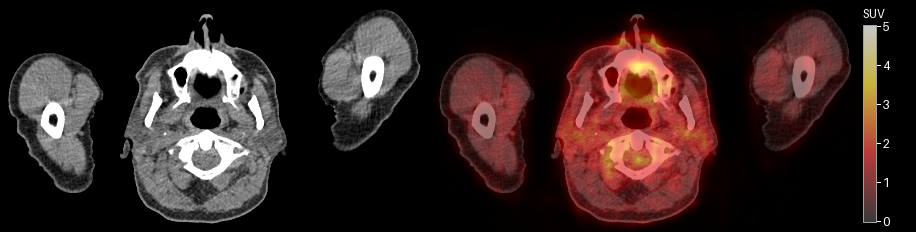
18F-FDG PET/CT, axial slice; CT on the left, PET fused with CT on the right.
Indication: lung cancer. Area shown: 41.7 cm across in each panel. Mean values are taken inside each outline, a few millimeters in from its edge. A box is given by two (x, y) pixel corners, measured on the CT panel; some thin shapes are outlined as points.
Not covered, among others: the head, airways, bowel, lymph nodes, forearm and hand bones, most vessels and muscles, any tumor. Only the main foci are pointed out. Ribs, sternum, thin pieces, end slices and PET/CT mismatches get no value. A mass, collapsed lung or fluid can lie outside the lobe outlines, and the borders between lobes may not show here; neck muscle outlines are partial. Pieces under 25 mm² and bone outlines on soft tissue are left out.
Level of the upper cervical spine.
Outlined structures:
Left humerus: (361, 54)-(383, 97); SUVmean 0.8
Right humerus: (41, 102)-(64, 138); SUVmean 0.6
Cervical vertebrae (parts of two levels): outline (206, 130) (236, 142) (248, 152) (235, 156) (211, 178) (200, 178) (185, 165) (190, 162) (192, 167) (202, 171) (218, 167) (223, 159) (213, 138) (202, 136) (196, 142) (198, 146) (191, 151) (190, 160) (182, 160) (169, 150) (185, 137) (198, 136) and (200, 137)-(210, 149); SUVmean 2.2